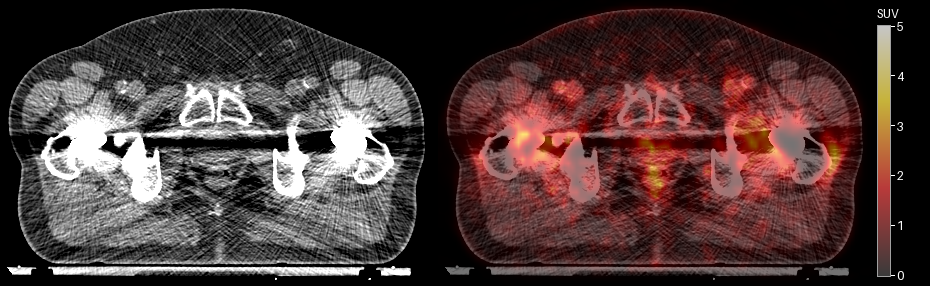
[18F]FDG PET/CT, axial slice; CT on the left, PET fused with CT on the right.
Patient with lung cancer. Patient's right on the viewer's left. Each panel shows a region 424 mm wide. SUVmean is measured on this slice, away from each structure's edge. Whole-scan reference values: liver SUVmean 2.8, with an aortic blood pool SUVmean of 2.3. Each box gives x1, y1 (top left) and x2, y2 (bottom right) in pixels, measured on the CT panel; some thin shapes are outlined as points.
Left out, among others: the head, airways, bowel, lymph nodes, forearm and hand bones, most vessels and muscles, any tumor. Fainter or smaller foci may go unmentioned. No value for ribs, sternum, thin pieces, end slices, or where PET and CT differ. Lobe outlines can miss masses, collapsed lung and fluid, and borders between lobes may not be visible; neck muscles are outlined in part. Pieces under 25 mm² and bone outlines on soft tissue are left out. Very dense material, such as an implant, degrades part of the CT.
Pelvis.
On this slice:
Left femoral artery: x1=303 y1=78 x2=316 y2=87
Right femoral artery: x1=116 y1=81 x2=127 y2=92
Left femoral vein: x1=285 y1=79 x2=302 y2=95
Right femoral vein: x1=129 y1=82 x2=144 y2=98
Left gluteus maximus: x1=245 y1=191 x2=389 y2=246; mean SUV 0.7
Right gluteus maximus: x1=46 y1=185 x2=195 y2=244; mean SUV 0.6
Left iliopsoas muscle: x1=327 y1=91 x2=342 y2=110; mean SUV 0.9
Right iliopsoas muscle: x1=94 y1=95 x2=108 y2=106
Left pelvic bone: x1=273 y1=148 x2=307 y2=197; mean SUV 0.7
Left pubis: x1=217 y1=85 x2=252 y2=124; mean SUV 0.8
Right pelvic bone: x1=123 y1=145 x2=161 y2=203; mean SUV 0.8
Right pubis: x1=179 y1=84 x2=213 y2=126; mean SUV 0.9
Left femur: x1=330 y1=123 x2=393 y2=183; mean SUV 0.5
Right femur: x1=41 y1=123 x2=107 y2=180 and x1=112 y1=130 x2=145 y2=171; mean SUV 1.1